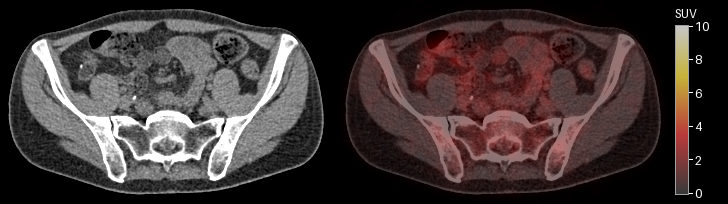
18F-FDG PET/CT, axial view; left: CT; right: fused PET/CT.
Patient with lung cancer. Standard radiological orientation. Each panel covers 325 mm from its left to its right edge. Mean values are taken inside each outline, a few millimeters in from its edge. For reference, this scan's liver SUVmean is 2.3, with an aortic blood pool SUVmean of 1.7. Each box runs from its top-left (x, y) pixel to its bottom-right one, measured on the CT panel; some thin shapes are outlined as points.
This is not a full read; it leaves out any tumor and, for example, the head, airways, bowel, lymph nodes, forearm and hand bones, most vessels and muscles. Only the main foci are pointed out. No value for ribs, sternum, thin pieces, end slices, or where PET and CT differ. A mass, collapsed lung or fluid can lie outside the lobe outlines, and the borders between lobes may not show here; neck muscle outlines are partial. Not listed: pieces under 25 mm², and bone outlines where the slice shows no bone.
Pelvic level.
Left iliac artery at (204, 81) to (215, 91). Right iliac artery: (120, 86) to (127, 93). The left iliac vein is at (202, 98) to (217, 113). The right iliac vein is at (118, 95) to (130, 108). Left deep back muscles, (171, 164) to (202, 180), SUVmean about 0.7. Right deep back muscles (129, 163) to (161, 179): SUVmean about 0.6. Left gluteus maximus: outline (269, 143) (276, 143) (276, 145) (264, 156) (244, 165) (234, 166) (237, 158) (244, 157). Right gluteus maximus at outline (60, 140) (84, 147) (99, 160) (101, 165) (94, 165) (76, 154) (69, 153) (58, 145). Left gluteus medius, outline (295, 63) (301, 63) (305, 69) (304, 99) (298, 114) (290, 125) (238, 156) (237, 146) (245, 130) (282, 94), SUVmean about 0.6. The right gluteus medius is at outline (25, 74) (33, 75) (40, 91) (93, 135) (99, 147) (97, 153) (55, 133) (35, 119) (23, 94), SUVmean about 0.6. Left gluteus minimus at (282, 72) to (287, 83). Right gluteus minimus at outline (34, 61) (37, 61) (44, 70) (56, 99) (49, 96) (41, 86) (35, 73). Left iliopsoas, outline (272, 49) (276, 49) (276, 63) (259, 100) (234, 114) (215, 102) (209, 84) (217, 72) (230, 70) (236, 77) (237, 93) (245, 94) (259, 82), SUVmean about 0.6. Right iliopsoas (57, 66) to (121, 114): SUVmean about 0.7. Left ilium, outline (283, 34) (293, 37) (296, 43) (285, 58) (278, 85) (241, 130) (224, 176) (211, 179) (209, 157) (222, 137) (226, 120) (247, 114) (265, 94) (274, 74), SUVmean about 1.3. The right ilium is at outline (40, 40) (47, 43) (60, 85) (68, 99) (86, 115) (110, 120) (111, 136) (121, 149) (125, 163) (122, 182) (109, 177) (102, 149) (92, 130) (55, 94) (45, 64) (32, 51) (32, 46), SUVmean about 1.2. The sacrum is at (112, 110) to (222, 170), SUVmean about 1.5.